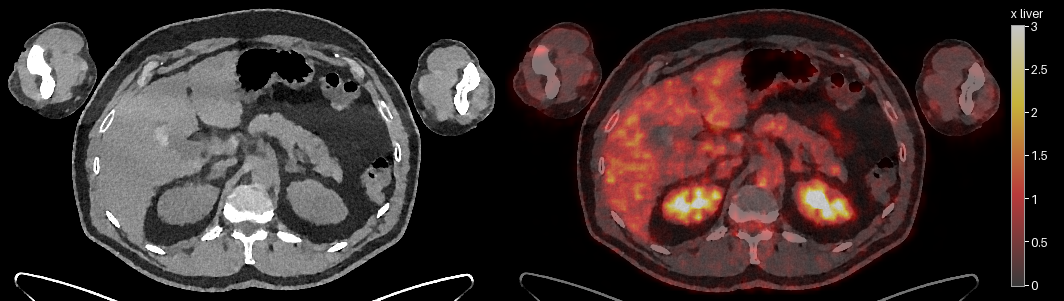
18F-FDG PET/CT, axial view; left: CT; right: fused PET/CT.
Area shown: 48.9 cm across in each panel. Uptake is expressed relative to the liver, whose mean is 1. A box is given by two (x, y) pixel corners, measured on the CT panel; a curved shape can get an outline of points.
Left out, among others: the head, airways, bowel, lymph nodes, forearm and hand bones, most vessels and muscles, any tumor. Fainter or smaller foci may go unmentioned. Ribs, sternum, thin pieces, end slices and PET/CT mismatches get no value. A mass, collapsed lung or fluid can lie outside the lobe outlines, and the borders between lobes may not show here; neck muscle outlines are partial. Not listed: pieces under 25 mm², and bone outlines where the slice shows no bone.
Abdominal level.
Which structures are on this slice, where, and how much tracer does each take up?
[{"structure": "left adrenal", "location": "(285, 161)-(304, 171)"}, {"structure": "right adrenal", "location": "(207, 170)-(224, 179)"}, {"structure": "left kidney", "location": "(287, 178)-(347, 223)", "uptake": "about 2.3 x liver"}, {"structure": "right kidney", "location": "(156, 183)-(218, 225)", "uptake": "about 2.1 x liver"}, {"structure": "liver", "location": "(99, 51)-(240, 235) and (225, 140)-(235, 152)", "uptake": "mean uptake on this slice 1.0 times the whole liver's mean"}, {"structure": "pancreas", "location": "outline (261, 112) (278, 112) (320, 138) (330, 156) (338, 161) (343, 172) (341, 180) (339, 182) (332, 175) (317, 171) (307, 153) (296, 143) (287, 148) (275, 134) (266, 131) (251, 134) (248, 123)", "uptake": "about 0.7 x liver"}, {"structure": "stomach with its contents", "location": "(231, 46)-(313, 103)", "uptake": "about 0.2 x liver"}, {"structure": "aorta", "location": "(251, 160)-(276, 185)", "uptake": "about 0.9 x liver"}, {"structure": "IVC", "location": "(213, 157)-(235, 169)"}, {"structure": "portal or splenic vein", "location": "(208, 140)-(227, 154) and (288, 147)-(303, 159)"}, {"structure": "left paraspinal muscles", "location": "(255, 241)-(326, 274)", "uptake": "about 0.2 x liver"}, {"structure": "right paraspinal muscles", "location": "(167, 241)-(242, 274)", "uptake": "about 0.2 x liver"}, {"structure": "left humerus", "location": "(454, 61)-(479, 116)", "uptake": "about 0.2 x liver"}, {"structure": "right humerus", "location": "(27, 44)-(55, 99)", "uptake": "about 0.3 x liver"}, {"structure": "vertebrae (parts of two levels)", "location": "(245, 186)-(258, 189) and (224, 210)-(270, 222) and outline (231, 233) (238, 233) (245, 238) (264, 233) (264, 238) (256, 240) (250, 250) (255, 263) (245, 263) (244, 244) (238, 238) (231, 237)"}, {"structure": "right ribs", "location": "(100, 111)-(112, 132) and (93, 158)-(99, 173) and (107, 211)-(119, 227) and (200, 228)-(220, 240) and (147, 245)-(165, 254)"}, {"structure": "left ribs", "location": "(380, 102)-(391, 120) and (395, 144)-(400, 161) and (377, 204)-(388, 218) and (278, 231)-(301, 241) and (327, 242)-(345, 252)"}]
On PET there is increased uptake at (299, 188)-(342, 218), in or next to the left kidney (peak above the display maximum of 3 x liver). Increased uptake in or close to the right kidney lies at (162, 189)-(204, 217) and (207, 192)-(214, 198); highest among them: peak above the display maximum of 3 x liver.